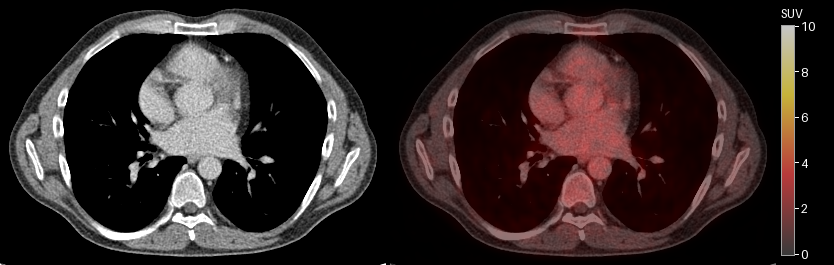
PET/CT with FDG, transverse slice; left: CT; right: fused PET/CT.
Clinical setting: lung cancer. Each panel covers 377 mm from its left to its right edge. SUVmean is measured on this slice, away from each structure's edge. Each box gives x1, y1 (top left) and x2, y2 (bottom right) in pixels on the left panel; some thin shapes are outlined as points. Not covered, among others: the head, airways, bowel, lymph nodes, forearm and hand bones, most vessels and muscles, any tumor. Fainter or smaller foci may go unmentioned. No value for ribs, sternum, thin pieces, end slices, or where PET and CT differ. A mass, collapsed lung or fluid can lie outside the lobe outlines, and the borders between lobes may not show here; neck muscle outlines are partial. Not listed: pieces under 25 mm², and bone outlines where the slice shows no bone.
Thoracic level.
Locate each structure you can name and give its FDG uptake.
| Structure | Location | Uptake |
|---|---|---|
| left lower lobe | x1=213 y1=132 x2=323 y2=231 | SUVmean about 0.8 |
| right lower lobe | x1=65 y1=145 x2=186 y2=231 | SUVmean about 0.8 |
| right middle lobe | x1=64 y1=34 x2=183 y2=150 | SUVmean about 0.5 |
| left upper lobe | x1=209 y1=34 x2=326 y2=151 | SUVmean about 0.6 |
| right upper lobe | outline 121,38 125,39 115,46 100,65 88,71 82,71 90,58 | - |
| myocardium | x1=202 y1=63 x2=246 y2=108 | SUVmean about 1.4 |
| left atrium | x1=166 y1=108 x2=232 y2=154 | SUVmean about 2.2 |
| right atrium | x1=136 y1=80 x2=174 y2=124 | SUVmean about 1.8 |
| left ventricle | x1=206 y1=94 x2=211 y2=102 | - |
| right ventricle | x1=161 y1=43 x2=220 y2=85 | SUVmean about 1.7 |
| aorta | x1=175 y1=89 x2=206 y2=114 and x1=198 y1=157 x2=221 y2=179 | SUVmean about 2.3 |
| left deep back muscles | x1=196 y1=225 x2=229 y2=244 | SUVmean about 1.0 |
| right deep back muscles | x1=155 y1=225 x2=186 y2=244 | SUVmean about 1.0 |
| left scapula | x1=336 y1=149 x2=358 y2=184 | - |
| right scapula | x1=26 y1=141 x2=42 y2=178 | - |
| sternum | x1=174 y1=22 x2=217 y2=34 | - |
| vertebrae (parts of two levels) | x1=172 y1=172 x2=205 y2=207 and x1=172 y1=214 x2=215 y2=228 and x1=189 y1=229 x2=194 y2=239 | SUVmean about 2.1 |
| right ribs | x1=85 y1=38 x2=112 y2=59 and x1=58 y1=89 x2=66 y2=107 and x1=53 y1=117 x2=63 y2=136 and x1=59 y1=155 x2=69 y2=187 and outline 170,202 172,211 167,219 143,235 142,233 134,238 109,238 98,228 98,226 105,231 119,234 140,232 152,227 165,216 169,212 | - |
| left ribs | x1=290 y1=45 x2=320 y2=81 and x1=327 y1=102 x2=335 y2=121 and x1=323 y1=135 x2=332 y2=159 and x1=293 y1=175 x2=320 y2=219 | - |